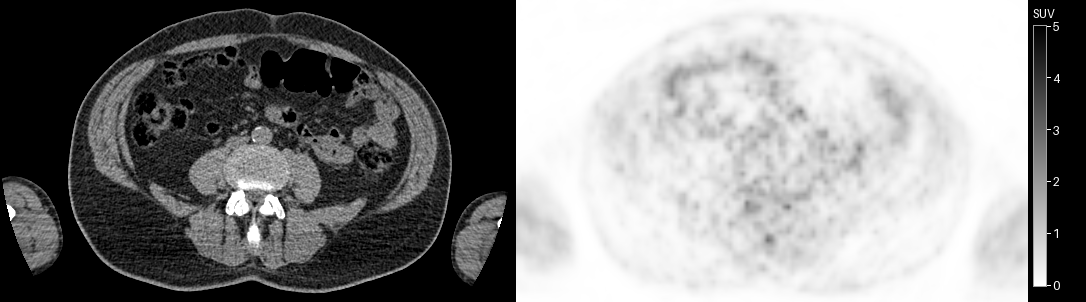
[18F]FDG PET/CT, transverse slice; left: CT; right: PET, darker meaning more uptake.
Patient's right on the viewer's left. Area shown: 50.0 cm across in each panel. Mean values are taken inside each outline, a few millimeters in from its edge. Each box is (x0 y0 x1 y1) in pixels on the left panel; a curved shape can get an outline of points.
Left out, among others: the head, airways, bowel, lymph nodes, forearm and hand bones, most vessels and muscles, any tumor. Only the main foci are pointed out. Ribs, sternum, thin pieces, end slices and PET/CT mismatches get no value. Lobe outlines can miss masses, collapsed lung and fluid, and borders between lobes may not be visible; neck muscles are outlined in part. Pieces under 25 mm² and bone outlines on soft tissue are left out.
Abdominal level.
Outlined structures:
Aorta: (252 126 273 144)
Inferior vena cava: (228 137 247 145)
Left deep back muscles: (263 214 322 265); SUVmean 0.8
Right deep back muscles: (189 212 247 262); SUVmean 0.7
Left psoas: (291 154 319 201); SUVmean 0.9
Right psoas: (192 149 227 193); SUVmean 0.7
Vertebrae (parts of two levels): (238 180 271 188) and (226 191 243 213) and (266 194 283 217) and (235 200 247 214) and (260 202 273 213) and (249 232 257 239)